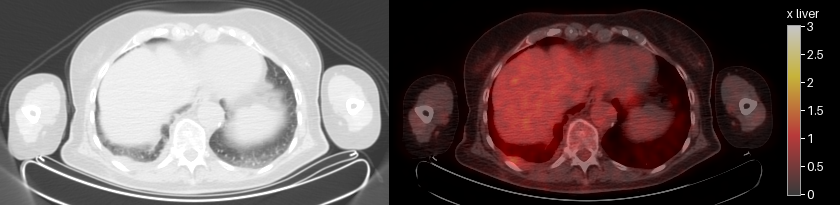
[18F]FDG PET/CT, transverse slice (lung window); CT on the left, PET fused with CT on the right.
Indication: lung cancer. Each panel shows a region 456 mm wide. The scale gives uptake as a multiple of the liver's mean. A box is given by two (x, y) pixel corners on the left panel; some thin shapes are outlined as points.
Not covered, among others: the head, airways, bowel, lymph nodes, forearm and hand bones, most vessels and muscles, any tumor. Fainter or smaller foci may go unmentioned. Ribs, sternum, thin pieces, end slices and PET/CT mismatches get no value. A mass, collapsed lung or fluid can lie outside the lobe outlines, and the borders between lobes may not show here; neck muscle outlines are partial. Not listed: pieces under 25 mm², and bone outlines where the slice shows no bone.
Lower chest and upper abdomen.
Liver (99, 47)-(194, 138): mean uptake on this slice 1.0 times the whole liver's mean. Lower lobe of the left lung (209, 87)-(297, 168): about 0.4 x liver. Lower lobe of the right lung at outline (97, 99) (99, 126) (108, 139) (123, 145) (153, 143) (159, 137) (161, 125) (170, 119) (172, 113) (182, 106) (189, 106) (183, 112) (174, 114) (169, 125) (169, 138) (162, 153) (151, 162) (134, 164) (133, 161) (125, 161) (127, 158) (124, 154) (113, 154) (100, 142) (95, 126). Middle lobe of the right lung: (145, 38)-(166, 44). Upper lobe of the left lung: (264, 58)-(291, 87). Spleen at (237, 107)-(268, 133). The heart muscle is at (221, 48)-(262, 95). Left ventricle, (236, 53)-(256, 78), about 0.5 x liver. Right ventricle, (200, 45)-(240, 81), about 0.6 x liver. Aorta (198, 102)-(224, 128): about 0.8 x liver. The IVC is at (171, 90)-(190, 104). Left paraspinal muscles (195, 165)-(241, 182): about 0.3 x liver. Right paraspinal muscles (142, 167)-(188, 182): about 0.4 x liver. The left humerus is at (346, 98)-(363, 114). Right humerus (22, 105)-(39, 122): about 0.2 x liver. Vertebra, (174, 119)-(205, 171), about 0.7 x liver. Right ribs at (121, 40)-(135, 52) and (98, 64)-(107, 77) and (90, 89)-(95, 101) and (90, 112)-(93, 122) and (94, 135)-(99, 148) and (158, 154)-(173, 167) and (113, 161)-(126, 170). Left ribs: (249, 40)-(261, 51) and (284, 66)-(293, 79) and (295, 90)-(300, 104) and (297, 112)-(301, 124) and (289, 138)-(296, 151) and (219, 161)-(233, 169) and (259, 165)-(271, 172).